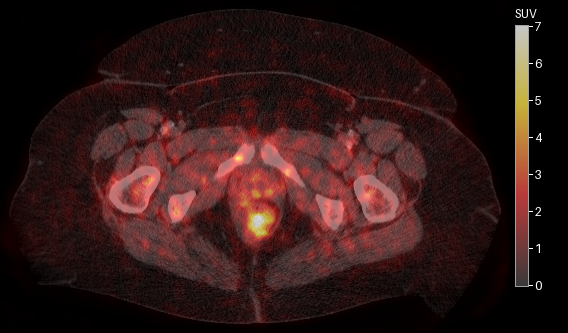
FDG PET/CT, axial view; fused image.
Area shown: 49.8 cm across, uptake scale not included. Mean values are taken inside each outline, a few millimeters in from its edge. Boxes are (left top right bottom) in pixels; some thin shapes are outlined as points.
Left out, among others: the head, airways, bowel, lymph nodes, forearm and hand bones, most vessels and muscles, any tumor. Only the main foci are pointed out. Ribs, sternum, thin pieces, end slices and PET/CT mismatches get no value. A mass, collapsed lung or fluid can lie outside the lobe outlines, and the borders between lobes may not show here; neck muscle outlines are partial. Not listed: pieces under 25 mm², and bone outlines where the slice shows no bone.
Pelvis.
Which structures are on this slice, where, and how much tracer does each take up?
[{"structure": "left gluteus maximus", "location": "(270 215 418 288)", "uptake": "SUVmean 0.9"}, {"structure": "right gluteus maximus", "location": "(112 217 234 288)", "uptake": "SUVmean 0.8"}, {"structure": "left iliopsoas", "location": "(355 154 374 173)", "uptake": "SUVmean 1.2"}, {"structure": "right iliopsoas", "location": "(142 142 163 164)", "uptake": "SUVmean 1.4"}, {"structure": "left pubic bone", "location": "outline 264,143 271,143 277,149 308,190 298,187 280,170 264,162 261,156", "uptake": "SUVmean 1.6"}, {"structure": "left ischium", "location": "(315 194 343 230)", "uptake": "SUVmean 1.8"}, {"structure": "right pubic bone", "location": "outline 244,143 254,145 254,153 249,162 236,165 220,178 213,178 219,165 231,159", "uptake": "SUVmean 2.5"}, {"structure": "right ischium", "location": "(169 191 195 222)", "uptake": "SUVmean 2.3"}, {"structure": "left femur", "location": "(354 175 398 221)", "uptake": "SUVmean 1.7"}, {"structure": "right femur", "location": "(111 166 160 212)", "uptake": "SUVmean 1.8"}]
There is increased uptake outside the named organs at (249 214 270 234) (peak above SUV 7, the top of the scale).